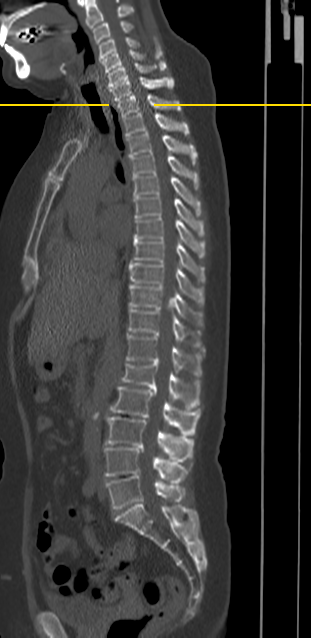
Sagittal CT along the spine; the yellow line, broken over the vertebra, marks the level of the next picture.
The line runs through the body of T1.
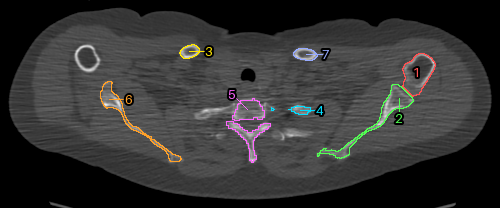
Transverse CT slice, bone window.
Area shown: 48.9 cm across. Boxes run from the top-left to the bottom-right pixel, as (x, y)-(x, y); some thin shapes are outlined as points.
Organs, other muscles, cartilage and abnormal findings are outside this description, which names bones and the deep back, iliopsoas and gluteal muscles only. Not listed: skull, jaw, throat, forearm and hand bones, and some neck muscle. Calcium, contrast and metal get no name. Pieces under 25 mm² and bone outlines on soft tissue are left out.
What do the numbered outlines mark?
1: left humerus
2: left scapula
3: right clavicle
4: left 1st rib
5: T1 vertebra
6: right scapula
7: left clavicle
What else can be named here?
Part of T2: (272, 130)-(284, 140) and (217, 133)-(224, 137)
Left 2nd rib: (283, 128)-(310, 136)
Right 1st rib: (195, 106)-(230, 119)
Right humerus: (74, 44)-(100, 72)
Left deep back muscles: (257, 135)-(280, 160)
Right deep back muscles: (217, 133)-(245, 159)